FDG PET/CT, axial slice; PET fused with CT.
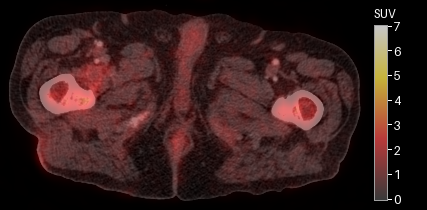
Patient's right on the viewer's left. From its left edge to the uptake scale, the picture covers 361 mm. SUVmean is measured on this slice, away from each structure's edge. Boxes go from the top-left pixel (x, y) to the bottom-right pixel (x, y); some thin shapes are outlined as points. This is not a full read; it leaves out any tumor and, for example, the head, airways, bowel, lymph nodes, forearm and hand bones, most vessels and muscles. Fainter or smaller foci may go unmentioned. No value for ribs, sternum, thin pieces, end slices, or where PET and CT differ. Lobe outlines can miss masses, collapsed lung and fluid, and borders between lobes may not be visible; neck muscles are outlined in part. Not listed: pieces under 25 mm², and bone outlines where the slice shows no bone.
Pelvic level.
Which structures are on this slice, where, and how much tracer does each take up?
| Structure | Location | Uptake |
|---|---|---|
| left gluteus maximus | (220, 143) to (318, 181) | SUVmean 0.6 |
| right gluteus maximus | (40, 126) to (135, 178) | SUVmean 0.7 |
| right ischium | (130, 112) to (147, 125) | - |
| left femur | (272, 90) to (323, 130) | SUVmean 1.9 |
| right femur | (39, 73) to (94, 113) | SUVmean 2.0 |